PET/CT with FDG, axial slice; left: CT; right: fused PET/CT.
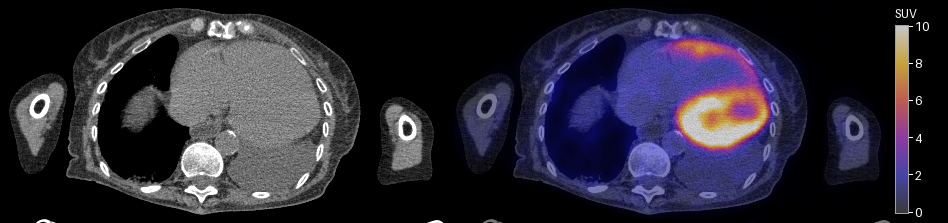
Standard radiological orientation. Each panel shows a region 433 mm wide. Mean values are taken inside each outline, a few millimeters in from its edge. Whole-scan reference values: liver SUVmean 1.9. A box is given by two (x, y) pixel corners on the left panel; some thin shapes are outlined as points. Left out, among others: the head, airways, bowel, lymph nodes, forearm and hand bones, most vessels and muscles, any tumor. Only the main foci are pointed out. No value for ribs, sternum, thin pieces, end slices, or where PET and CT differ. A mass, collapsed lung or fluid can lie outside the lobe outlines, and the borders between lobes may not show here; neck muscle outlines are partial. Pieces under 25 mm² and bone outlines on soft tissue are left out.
Chest.
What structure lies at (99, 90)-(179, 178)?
Lower lobe of the right lung, mean SUV 0.7, well below the liver.
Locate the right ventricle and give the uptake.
At (217, 39)-(295, 100); mean SUV 3.0, above the liver.
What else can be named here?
Left ventricle: (241, 73)-(311, 139); mean SUV 7.1, well above the liver
Vertebra: (181, 143)-(222, 175) and (186, 186)-(216, 202)
IVC: (170, 104)-(205, 125)
Heart muscle: outline (296, 67) (309, 78) (308, 83) (317, 97) (319, 115) (312, 129) (302, 132) (291, 143) (270, 142) (237, 130) (230, 121) (230, 103) (269, 72) (282, 76) (240, 107) (242, 121) (252, 129) (259, 128) (281, 140) (287, 140) (293, 132) (309, 125) (312, 105) (305, 82) (295, 73); mean SUV 4.5, well above the liver
Left paraspinal muscles: (206, 193)-(246, 208); mean SUV 0.9
Right paraspinal muscles: (161, 189)-(196, 206)
Right humerus: (30, 94)-(49, 118); mean SUV 0.5
Aorta: (215, 132)-(239, 154); mean SUV 1.6, below the liver
Left humerus: (398, 115)-(416, 140); mean SUV 0.6
Right ribs: (133, 39)-(149, 52) and (110, 63)-(123, 72) and (98, 81)-(106, 92) and (92, 103)-(99, 114) and (92, 126)-(96, 140) and (100, 161)-(108, 175) and (141, 186)-(159, 191)
Right atrium: (174, 46)-(223, 117); mean SUV 1.8, similar to the liver
Sternum: (208, 21)-(234, 38)
Middle lobe of the right lung: (115, 35)-(177, 92); mean SUV 0.7, well below the liver
Left ribs: (290, 47)-(305, 63) and (317, 78)-(325, 91) and (324, 101)-(331, 114) and (323, 123)-(328, 135) and (317, 144)-(322, 160) and (297, 172)-(308, 188) and (254, 192)-(268, 197)